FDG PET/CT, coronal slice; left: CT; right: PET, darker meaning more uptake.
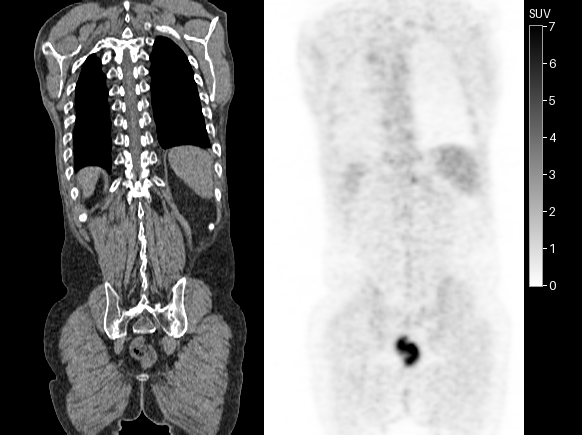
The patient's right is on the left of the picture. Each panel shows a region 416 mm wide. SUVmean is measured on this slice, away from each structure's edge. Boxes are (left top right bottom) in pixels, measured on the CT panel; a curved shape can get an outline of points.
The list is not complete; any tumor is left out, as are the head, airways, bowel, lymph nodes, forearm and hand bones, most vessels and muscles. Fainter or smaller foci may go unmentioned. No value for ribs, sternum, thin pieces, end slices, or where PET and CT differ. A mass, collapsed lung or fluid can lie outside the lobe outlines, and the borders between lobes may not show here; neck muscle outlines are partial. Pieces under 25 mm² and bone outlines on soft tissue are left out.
The plane lies in the back part of the trunk.
Anatomy and uptake:
Liver: (77 167 98 196); SUVmean 1.7
Left lower lobe: (150 66 208 147); SUVmean 0.3
Right lower lobe: (73 62 110 171); SUVmean 0.6
Left upper lobe: (150 37 191 74); SUVmean 0.5
Right upper lobe: (84 54 98 66)
Spleen: (168 146 212 198); SUVmean 2.1
Left deep back muscles: (145 199 182 299) and (129 6 149 35); SUVmean 0.8
Right deep back muscles: (93 197 139 305) and (104 9 124 36); SUVmean 0.8
Left gluteus maximus: (154 315 229 434); SUVmean 0.8
Right gluteus maximus: (62 306 128 430); SUVmean 0.8
Left gluteus medius: (185 279 210 327); SUVmean 1.0
Right gluteus medius: (88 285 104 314); SUVmean 1.0
Left ilium: (170 277 186 336); SUVmean 1.4
Right ilium: (103 281 119 336); SUVmean 1.3
Sacrum and coccyx: outline 142,296 145,296 147,300 145,305 152,309 155,308 155,304 159,304 161,309 170,304 169,318 173,322 172,335 168,335 154,315 147,308 143,308 136,316 128,319 125,324 125,335 115,336 115,324 120,320 123,311 136,307 and (132 319 154 333) and (138 375 147 380); SUVmean 1.1
Left scapula: outline 215,17 214,27 206,43 207,55 211,62 214,79 214,93 211,100 210,94 212,93 214,79 209,62 205,59 204,47 201,42 194,38 185,38 185,36 203,39 207,35 211,21
Right scapula: outline 48,41 53,50 63,56 61,60 61,89 59,95 61,78 59,64 53,55 44,53 42,48 and (73 47 78 53); SUVmean 1.2
Vertebrae (parts of 17 levels): (124 2 128 10) and (125 15 128 21) and (145 22 149 29) and (122 28 131 38) and (106 37 144 53) and (131 51 136 61) and (114 52 121 63) and (117 67 121 78) and (134 67 136 78) and (135 84 138 95) and (120 86 123 95) and (122 103 124 111) and (138 103 140 110) and (123 120 126 128) and (139 120 142 126) and (124 135 128 145) and (141 137 145 145) and (123 150 131 177) and (140 150 147 175) and (129 178 151 198) and (122 180 131 186) and (148 193 150 201) and (128 197 130 201) and (138 202 142 216) and (138 223 144 239) and (140 240 145 258) and (140 259 145 276) and (142 277 145 290); SUVmean 1.4
Right ribs: (90 39 105 53) and (102 51 110 63) and (73 56 86 72) and (107 67 115 76) and (67 84 74 93) and (109 84 117 95) and (112 99 119 110) and (64 101 72 113) and (114 114 121 125) and (65 116 74 128) and (63 133 70 143) and (115 133 122 143) and (64 148 70 160) and (115 154 122 162) and (66 167 72 179) and (110 180 119 190) and (70 187 77 198) and (80 214 86 220)
Left ribs: (157 26 177 36) and (145 37 152 44) and (139 51 147 59) and (188 56 196 68) and (139 66 146 74) and (193 75 201 85) and (140 81 148 91) and (199 94 207 104) and (142 97 147 106) and (202 109 210 119) and (143 112 149 125) and (206 124 213 136) and (146 131 152 143) and (212 144 219 155) and (149 152 155 162) and (214 163 220 175) and (154 178 163 186) and (215 187 219 200) and (209 223 212 228)
There is increased uptake at (132 337 154 365) (peak above SUV 7, the top of the scale).